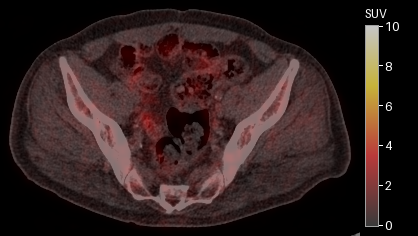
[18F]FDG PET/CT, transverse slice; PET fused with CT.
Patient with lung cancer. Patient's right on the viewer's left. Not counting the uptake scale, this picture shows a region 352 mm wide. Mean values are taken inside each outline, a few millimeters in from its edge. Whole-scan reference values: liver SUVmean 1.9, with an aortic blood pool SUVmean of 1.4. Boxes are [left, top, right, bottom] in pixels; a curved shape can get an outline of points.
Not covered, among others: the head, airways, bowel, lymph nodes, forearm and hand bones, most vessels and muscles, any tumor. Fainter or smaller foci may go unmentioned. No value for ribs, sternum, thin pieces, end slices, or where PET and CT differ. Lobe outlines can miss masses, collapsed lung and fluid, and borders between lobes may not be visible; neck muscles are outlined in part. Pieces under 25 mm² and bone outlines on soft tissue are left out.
Pelvis.
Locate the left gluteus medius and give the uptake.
At [258, 84, 325, 160]; SUVmean about 0.7.
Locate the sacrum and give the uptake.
Outline 133,169 152,197 159,194 162,184 188,186 186,196 195,197 202,184 218,171 223,185 211,202 192,202 181,210 175,208 167,213 154,199 138,194 137,199 133,197 125,183; SUVmean about 1.0.
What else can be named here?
Right iliac artery: [122, 78, 132, 85]
Left iliac artery: [215, 90, 223, 99]
Left iliac vein: [215, 101, 224, 116]
Right gluteus minimus: outline 50,69 57,70 64,102 91,132 92,139 85,139 68,125 50,102 45,88; SUVmean about 0.7
Right gluteus maximus: outline 30,144 53,157 108,178 120,187 129,205 112,205 59,182 36,165 30,154; SUVmean about 0.5
Left gluteus minimus: outline 301,72 311,78 311,86 300,111 277,133 264,137 266,129 289,105 293,78; SUVmean about 0.7
Left gluteus maximus: outline 316,155 326,157 326,165 295,185 232,208 219,208 219,201 264,169; SUVmean about 0.5
Right gluteus medius: [32, 78, 97, 162]; SUVmean about 0.6
Right iliopsoas: [70, 60, 132, 119]; SUVmean about 0.7
Right iliac vein: [130, 87, 140, 102]
Left iliopsoas: [222, 60, 288, 119]; SUVmean about 0.8
Right ilium: outline 61,57 89,100 120,127 129,150 128,171 123,180 116,177 92,130 68,106 59,65; SUVmean about 1.1
Left ilium: outline 292,60 297,60 298,68 283,113 261,132 225,185 222,171 224,152 236,126 266,102; SUVmean about 1.1